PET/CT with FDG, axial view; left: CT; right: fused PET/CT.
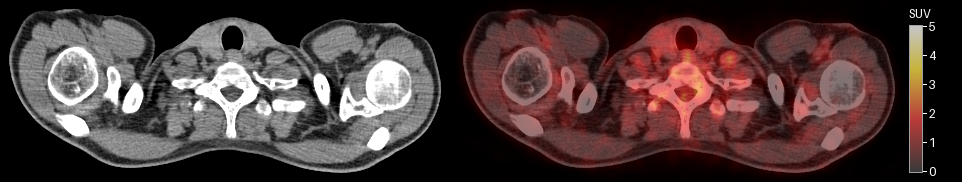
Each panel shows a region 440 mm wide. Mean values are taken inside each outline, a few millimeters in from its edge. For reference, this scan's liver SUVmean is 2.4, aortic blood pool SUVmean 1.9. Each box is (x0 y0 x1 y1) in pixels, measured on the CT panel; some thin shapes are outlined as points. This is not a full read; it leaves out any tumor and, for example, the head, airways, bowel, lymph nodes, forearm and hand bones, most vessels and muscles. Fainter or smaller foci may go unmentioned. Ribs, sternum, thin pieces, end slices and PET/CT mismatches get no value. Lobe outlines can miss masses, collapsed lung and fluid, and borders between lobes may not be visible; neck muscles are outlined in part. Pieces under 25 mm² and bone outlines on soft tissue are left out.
The slice passes through the thoracic inlet.
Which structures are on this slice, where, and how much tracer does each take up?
| Structure | Location | Uptake |
|---|---|---|
| left thyroid lobe | (243 36 256 53) | - |
| right thyroid lobe | (204 35 222 59) | SUVmean 1.6, below the liver |
| left deep back muscles | (238 108 266 136) | SUVmean 0.8 |
| right deep back muscles | (195 105 223 133) | SUVmean 1.0 |
| left clavicle | (315 74 328 103) | - |
| right clavicle | (122 83 142 111) | SUVmean 0.4 |
| left humerus | (366 60 410 110) | SUVmean 0.3 |
| right humerus | (48 47 98 105) | SUVmean 0.4 |
| left scapula | (340 90 384 120) and (368 127 388 150) | SUVmean 0.8 |
| right scapula | (88 68 120 108) and (57 115 88 136) | SUVmean 0.7 |
| vertebrae (parts of three levels) | (218 62 243 70) and outline 241,72 248,74 258,91 254,99 237,109 235,136 227,136 226,111 214,99 196,93 195,88 201,83 211,82 216,74 238,76 and (195 100 203 110) and (256 100 269 113) | SUVmean 1.9 |
| right rib | (173 78 204 88) | - |
| left ribs | (253 73 295 88) and (272 99 303 110) | - |